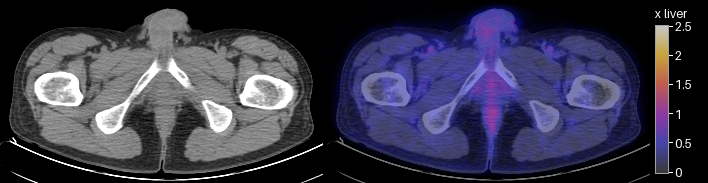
FDG PET/CT, transverse slice; CT on the left, PET fused with CT on the right.
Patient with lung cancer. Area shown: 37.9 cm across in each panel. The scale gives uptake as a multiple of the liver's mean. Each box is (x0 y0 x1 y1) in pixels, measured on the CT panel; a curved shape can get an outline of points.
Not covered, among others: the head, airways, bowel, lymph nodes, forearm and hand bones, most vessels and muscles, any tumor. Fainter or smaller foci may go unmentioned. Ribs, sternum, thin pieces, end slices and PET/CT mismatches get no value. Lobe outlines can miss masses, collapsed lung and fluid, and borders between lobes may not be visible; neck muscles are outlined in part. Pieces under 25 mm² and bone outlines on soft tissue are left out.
Pelvic level.
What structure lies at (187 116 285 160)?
Left gluteus maximus, mean uptake 0.2 times the liver's.
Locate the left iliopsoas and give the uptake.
At (240 58 256 75); mean uptake 0.3 times the liver's.
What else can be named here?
Left ischium: (202 101 231 132); mean uptake 0.3 times the liver's
Left pubic bone: outline 170,59 185,74 191,90 183,87 166,69
Left femur: (240 74 293 109); mean uptake 0.2 times the liver's
Right femur: (34 71 81 105); mean uptake 0.3 times the liver's
Right iliopsoas: (69 59 84 75)
Right ischium and pubic bone: outline 154,62 160,69 129,101 121,119 121,126 111,133 102,131 96,122 96,115 123,103; mean uptake 0.3 times the liver's
Right gluteus maximus: (36 109 139 156); mean uptake 0.3 times the liver's